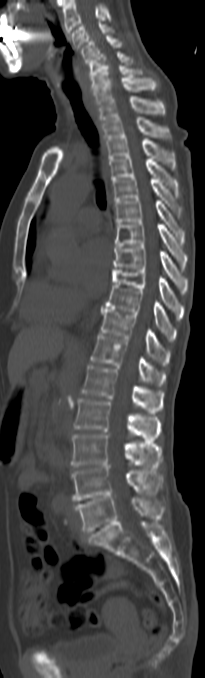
Sagittal CT following the curve of the spine, bone window.
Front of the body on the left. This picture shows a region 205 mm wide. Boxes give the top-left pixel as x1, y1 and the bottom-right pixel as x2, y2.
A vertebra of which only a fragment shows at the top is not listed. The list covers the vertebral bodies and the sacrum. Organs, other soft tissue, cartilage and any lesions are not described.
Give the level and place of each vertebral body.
The vertebral bodies shown are:
- C2: x1=63 y1=0 x2=80 y2=32 (cut by the top edge)
- C3: x1=72 y1=28 x2=87 y2=45
- C4: x1=81 y1=45 x2=97 y2=59
- C5: x1=91 y1=57 x2=104 y2=71
- C6: x1=92 y1=71 x2=107 y2=86
- C7: x1=95 y1=86 x2=110 y2=101
- T1: x1=100 y1=102 x2=116 y2=118
- T2: x1=104 y1=120 x2=123 y2=137
- T3: x1=107 y1=138 x2=127 y2=155
- T4: x1=110 y1=159 x2=132 y2=176
- T5: x1=113 y1=180 x2=138 y2=199
- T6: x1=116 y1=201 x2=141 y2=221
- T7: x1=116 y1=225 x2=143 y2=245
- T8: x1=116 y1=249 x2=145 y2=269
- T9: x1=113 y1=270 x2=143 y2=287
- T10: x1=108 y1=287 x2=141 y2=312
- T11: x1=102 y1=309 x2=135 y2=335
- T12: x1=94 y1=336 x2=126 y2=363
- L1: x1=83 y1=366 x2=116 y2=395
- L2: x1=75 y1=399 x2=109 y2=428
- L3: x1=72 y1=435 x2=107 y2=464
- L4: x1=74 y1=467 x2=110 y2=499
- L5: x1=80 y1=496 x2=115 y2=530
- Sacrum and coccyx: x1=88 y1=516 x2=183 y2=668